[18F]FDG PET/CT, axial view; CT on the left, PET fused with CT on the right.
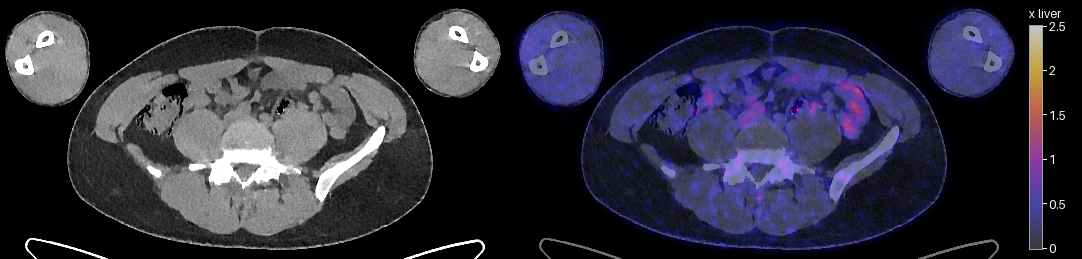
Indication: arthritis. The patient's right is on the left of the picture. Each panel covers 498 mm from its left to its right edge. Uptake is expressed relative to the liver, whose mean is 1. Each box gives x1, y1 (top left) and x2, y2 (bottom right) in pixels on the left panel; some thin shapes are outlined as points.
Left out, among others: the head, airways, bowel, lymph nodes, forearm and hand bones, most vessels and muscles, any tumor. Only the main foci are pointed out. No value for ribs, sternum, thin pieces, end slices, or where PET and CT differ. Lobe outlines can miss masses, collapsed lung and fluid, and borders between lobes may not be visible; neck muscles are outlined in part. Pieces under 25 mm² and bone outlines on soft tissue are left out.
Lower abdomen, at the iliac crests.
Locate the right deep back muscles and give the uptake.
At x1=164 y1=175 x2=239 y2=230; mean uptake 0.3 times the liver's.
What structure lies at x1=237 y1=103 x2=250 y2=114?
Right common iliac artery.
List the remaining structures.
Left common iliac vein: x1=240 y1=115 x2=247 y2=120
Left deep back muscles: x1=251 y1=181 x2=314 y2=233; mean uptake 0.3 times the liver's
Left ilium: outline 381,125 386,128 381,144 339,175 323,201 319,202 315,189 322,172 355,156; mean uptake 0.4 times the liver's
Right psoas: x1=174 y1=110 x2=222 y2=159; mean uptake 0.2 times the liver's
Right ilium: x1=135 y1=154 x2=162 y2=181
Left psoas: x1=272 y1=112 x2=323 y2=160; mean uptake 0.2 times the liver's
Left gluteus medius: outline 369,155 374,155 374,162 365,171 341,182 341,178
Right common iliac vein: x1=224 y1=110 x2=240 y2=123
Vertebra: x1=189 y1=145 x2=300 y2=188; mean uptake 0.5 times the liver's
Left iliac artery: x1=260 y1=114 x2=271 y2=125